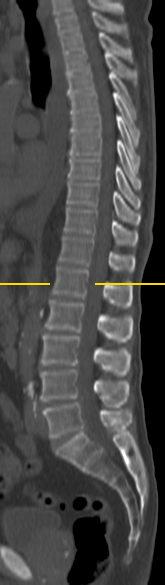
Sagittal CT along the spine; the yellow line, broken over the vertebra, marks the level of the next picture.
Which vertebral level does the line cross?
The line runs through the body of L1.
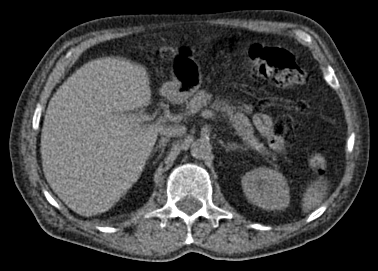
CT, axial slice, soft-tissue window.
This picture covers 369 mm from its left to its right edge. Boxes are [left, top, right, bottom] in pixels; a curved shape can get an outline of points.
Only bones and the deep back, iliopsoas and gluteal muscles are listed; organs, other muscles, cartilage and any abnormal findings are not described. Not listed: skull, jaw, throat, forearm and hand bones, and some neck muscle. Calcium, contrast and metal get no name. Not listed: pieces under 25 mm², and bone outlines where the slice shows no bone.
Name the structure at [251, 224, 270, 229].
Left 12th rib.
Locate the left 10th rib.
At [348, 133, 353, 149].
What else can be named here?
Left deep back muscles: [195, 221, 268, 251]
Left 9th rib: [325, 65, 337, 86]
Left 11th rib: [308, 207, 325, 220]
Right 11th rib: [43, 190, 57, 206]
L1 vertebra: outline 186,164 197,165 207,172 211,203 231,215 218,218 217,226 203,215 195,217 190,224 193,241 190,243 186,243 188,225 182,217 172,215 161,226 159,215 149,215 168,203 169,175 175,168
Right deep back muscles: [117, 222, 183, 251]
Right 10th rib: [34, 105, 40, 126]
Right 12th rib: [97, 227, 114, 231]